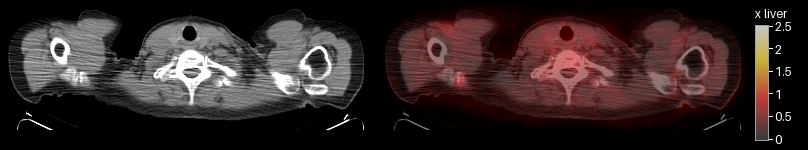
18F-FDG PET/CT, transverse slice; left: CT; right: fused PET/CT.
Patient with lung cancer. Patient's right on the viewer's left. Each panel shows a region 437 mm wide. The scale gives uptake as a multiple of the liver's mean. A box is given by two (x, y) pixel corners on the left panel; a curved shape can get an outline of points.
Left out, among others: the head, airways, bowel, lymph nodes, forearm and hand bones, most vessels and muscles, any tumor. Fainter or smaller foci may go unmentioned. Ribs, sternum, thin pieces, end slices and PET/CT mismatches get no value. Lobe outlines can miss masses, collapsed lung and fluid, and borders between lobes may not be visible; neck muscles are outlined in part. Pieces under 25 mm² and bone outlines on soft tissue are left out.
Level of the thoracic inlet.
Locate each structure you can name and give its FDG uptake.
Anatomy and uptake:
- Left thyroid lobe: (201, 35)-(206, 46)
- Right thyroid lobe: (170, 34)-(175, 44)
- Left deep back muscles: (196, 83)-(217, 104); mean uptake 0.3 times the liver's
- Right deep back muscles: (162, 81)-(184, 101); mean uptake 0.3 times the liver's
- Left clavicle: (273, 73)-(299, 92)
- Left humerus: (300, 46)-(330, 80); mean uptake 0.1 times the liver's
- Right humerus: (50, 38)-(69, 64); mean uptake 0.2 times the liver's
- Left scapula: (306, 80)-(326, 93)
- Vertebrae (parts of three levels): (179, 51)-(196, 59) and outline (195, 54) (203, 58) (211, 74) (196, 85) (190, 103) (189, 89) (181, 79) (171, 77) (162, 80) (161, 75) (166, 70) (175, 69) (180, 59) and (216, 81)-(221, 85)
- Right rib: (154, 62)-(173, 77)
- Left ribs: (210, 61)-(235, 75) and (223, 76)-(228, 84)